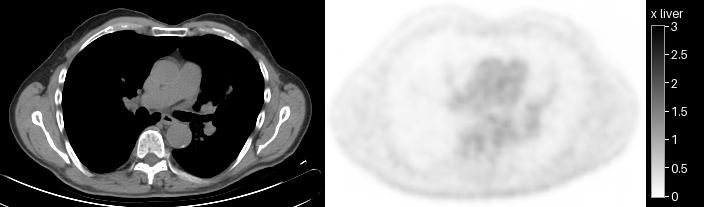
18F-FDG PET/CT, axial slice; left: CT; right: PET, darker meaning more uptake.
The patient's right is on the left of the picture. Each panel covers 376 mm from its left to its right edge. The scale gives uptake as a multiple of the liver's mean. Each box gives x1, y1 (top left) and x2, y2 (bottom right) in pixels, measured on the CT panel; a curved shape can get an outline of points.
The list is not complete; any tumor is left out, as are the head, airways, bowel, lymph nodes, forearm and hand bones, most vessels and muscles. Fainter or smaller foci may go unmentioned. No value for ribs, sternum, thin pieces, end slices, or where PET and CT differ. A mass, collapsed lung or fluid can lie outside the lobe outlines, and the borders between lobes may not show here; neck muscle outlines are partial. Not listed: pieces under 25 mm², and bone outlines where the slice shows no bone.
Chest.
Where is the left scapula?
Outline 284,107 289,110 288,117 280,124 272,140 258,152 259,147 266,143 275,133 280,111.
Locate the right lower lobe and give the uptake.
At x1=67 y1=114 x2=158 y2=172; mean uptake 0.2 times the liver's.
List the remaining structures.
Right upper lobe: x1=62 y1=31 x2=179 y2=130; mean uptake 0.1 times the liver's
Right deep back muscles: x1=121 y1=172 x2=146 y2=186; mean uptake 0.3 times the liver's
Left upper lobe: x1=180 y1=35 x2=263 y2=128; mean uptake 0.2 times the liver's
Left deep back muscles: x1=155 y1=173 x2=185 y2=187; mean uptake 0.4 times the liver's
Sternum: x1=151 y1=27 x2=187 y2=36
Vertebrae (parts of two levels): x1=137 y1=130 x2=163 y2=157 and x1=134 y1=162 x2=166 y2=174 and x1=148 y1=175 x2=152 y2=183; mean uptake 0.8 times the liver's
Left ribs: x1=259 y1=63 x2=267 y2=79 and x1=264 y1=90 x2=269 y2=102 and x1=256 y1=113 x2=263 y2=129 and x1=231 y1=140 x2=250 y2=168 and x1=167 y1=157 x2=195 y2=182
Right ribs: x1=80 y1=30 x2=106 y2=50 and x1=59 y1=70 x2=65 y2=83 and x1=55 y1=91 x2=60 y2=105 and x1=57 y1=113 x2=63 y2=132 and x1=66 y1=144 x2=87 y2=173
Aorta: x1=167 y1=122 x2=192 y2=148 and x1=152 y1=59 x2=179 y2=84; mean uptake 0.8 times the liver's
Right scapula: outline 35,112 41,114 44,128 55,147 67,156 68,163 50,145 43,129 34,123 32,117
Pulmonary artery: x1=140 y1=63 x2=200 y2=108 and x1=206 y1=125 x2=215 y2=134; mean uptake 0.8 times the liver's
Left lower lobe: x1=173 y1=122 x2=252 y2=176; mean uptake 0.2 times the liver's